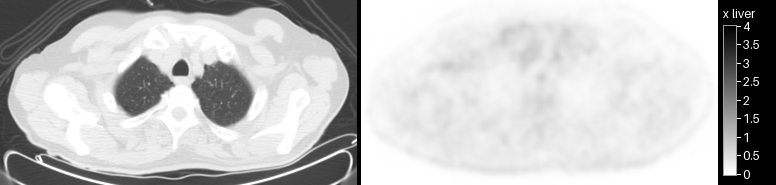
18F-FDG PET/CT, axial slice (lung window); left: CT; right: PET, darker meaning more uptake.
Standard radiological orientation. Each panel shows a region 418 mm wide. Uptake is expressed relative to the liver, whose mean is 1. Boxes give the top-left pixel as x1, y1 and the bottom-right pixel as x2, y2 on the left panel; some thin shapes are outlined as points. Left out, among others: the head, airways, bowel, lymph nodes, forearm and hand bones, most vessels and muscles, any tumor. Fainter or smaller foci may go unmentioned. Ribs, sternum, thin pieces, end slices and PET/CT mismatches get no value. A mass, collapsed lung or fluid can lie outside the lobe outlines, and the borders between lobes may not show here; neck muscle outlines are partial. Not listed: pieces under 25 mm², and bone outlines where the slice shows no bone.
The slice passes through the chest.
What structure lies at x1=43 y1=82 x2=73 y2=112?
Right humerus.
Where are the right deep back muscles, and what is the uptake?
At x1=145 y1=122 x2=170 y2=147; mean uptake 0.3 times the liver's.
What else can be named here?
Left deep back muscles: x1=181 y1=127 x2=206 y2=148; mean uptake 0.3 times the liver's
Left upper lobe: x1=191 y1=61 x2=253 y2=126; mean uptake 0.2 times the liver's
Right ribs: x1=118 y1=55 x2=136 y2=71 and x1=106 y1=94 x2=115 y2=112 and x1=125 y1=113 x2=146 y2=126
Right scapula: x1=58 y1=97 x2=98 y2=153; mean uptake 0.4 times the liver's
Right clavicle: x1=140 y1=29 x2=168 y2=48; mean uptake 0.5 times the liver's
Left clavicle: x1=200 y1=36 x2=214 y2=49
Right upper lobe: x1=113 y1=55 x2=173 y2=116; mean uptake 0.2 times the liver's
Sternum: x1=165 y1=24 x2=208 y2=41
Left scapula: outline 296,89 303,89 308,94 309,101 299,114 298,129 289,150 280,152 278,147 284,134 281,131 262,132 283,117 290,94; mean uptake 0.3 times the liver's
Left ribs: x1=220 y1=43 x2=236 y2=61 and x1=248 y1=93 x2=262 y2=120 and x1=212 y1=125 x2=232 y2=139
Vertebrae (parts of two levels): x1=173 y1=86 x2=188 y2=90 and outline 175,91 178,96 187,91 190,93 193,100 192,114 197,122 180,133 174,148 173,136 168,126 161,119 152,116 164,113